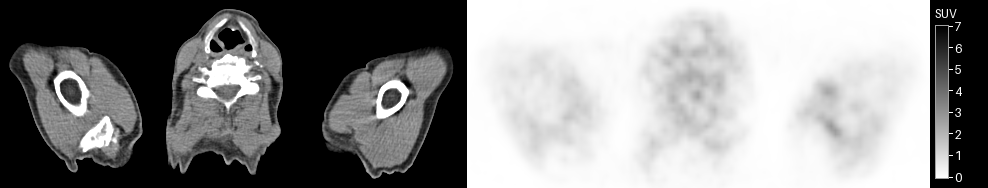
18F-FDG PET/CT, axial slice; left: CT; right: PET, darker meaning more uptake.
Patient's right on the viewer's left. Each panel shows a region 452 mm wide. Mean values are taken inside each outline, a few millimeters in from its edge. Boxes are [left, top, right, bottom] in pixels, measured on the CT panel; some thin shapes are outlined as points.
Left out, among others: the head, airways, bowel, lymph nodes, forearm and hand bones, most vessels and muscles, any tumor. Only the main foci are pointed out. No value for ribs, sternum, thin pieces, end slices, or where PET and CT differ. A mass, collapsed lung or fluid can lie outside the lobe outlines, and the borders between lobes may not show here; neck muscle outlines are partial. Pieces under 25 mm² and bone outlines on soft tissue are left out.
The slice passes through the middle of the neck.
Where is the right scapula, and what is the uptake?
At [82, 117, 112, 150]; mean SUV 0.9.
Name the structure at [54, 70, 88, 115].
Right humerus, mean SUV 0.6.
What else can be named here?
Right paraspinal muscles (part): [194, 103, 219, 130]; mean SUV 1.3
Left paraspinal muscles (part): [234, 105, 254, 132]; mean SUV 1.3
Cervical vertebrae (parts of two levels): [217, 54, 239, 62] and outline 240,59 248,67 242,73 246,80 261,77 251,82 258,87 253,93 235,98 242,89 238,82 208,86 207,82 194,81 195,77 208,81 209,74 203,73 202,68 210,71 214,63 217,67 236,68 and [199, 88, 216, 96]; mean SUV 2.0
Left humerus: [376, 79, 408, 117]; mean SUV 0.8